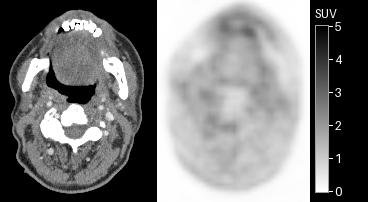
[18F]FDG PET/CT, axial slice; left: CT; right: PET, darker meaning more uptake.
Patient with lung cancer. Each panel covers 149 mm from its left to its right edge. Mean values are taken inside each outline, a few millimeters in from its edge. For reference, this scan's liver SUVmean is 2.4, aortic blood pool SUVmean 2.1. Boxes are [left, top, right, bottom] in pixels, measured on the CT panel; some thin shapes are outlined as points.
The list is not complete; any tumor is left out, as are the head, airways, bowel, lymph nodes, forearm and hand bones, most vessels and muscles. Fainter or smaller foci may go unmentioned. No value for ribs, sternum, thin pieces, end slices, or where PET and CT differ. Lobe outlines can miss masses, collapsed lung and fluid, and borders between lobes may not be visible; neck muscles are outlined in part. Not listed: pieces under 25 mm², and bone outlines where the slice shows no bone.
Level of the upper cervical spine.
[{"structure": "cervical vertebrae (parts of two levels)", "location": "[63, 105, 83, 122] and [44, 108, 54, 119] and [61, 117, 69, 125] and [41, 119, 63, 138] and [84, 126, 100, 139] and [53, 131, 63, 141] and [64, 137, 85, 153]"}]